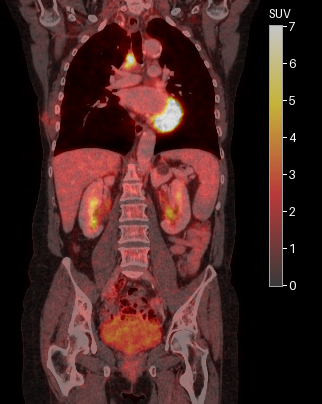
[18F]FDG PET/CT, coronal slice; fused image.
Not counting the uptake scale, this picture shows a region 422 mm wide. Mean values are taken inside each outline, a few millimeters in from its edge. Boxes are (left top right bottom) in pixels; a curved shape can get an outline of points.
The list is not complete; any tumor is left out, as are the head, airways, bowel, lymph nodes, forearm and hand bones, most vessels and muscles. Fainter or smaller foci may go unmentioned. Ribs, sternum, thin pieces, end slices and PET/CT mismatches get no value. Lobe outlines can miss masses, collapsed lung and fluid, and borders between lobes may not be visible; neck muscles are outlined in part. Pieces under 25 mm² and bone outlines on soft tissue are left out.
The plane lies in the middle of the trunk.
| Structure | Location | Uptake |
|---|---|---|
| left adrenal gland | (159 159 163 161) | - |
| right adrenal gland | (110 162 119 174) | - |
| urinary bladder | (101 322 160 351) | peak SUV 3.9 in this picture |
| left kidney | (160 179 190 233) and (150 168 170 187) | SUVmean 2.1, similar to the liver |
| right kidney | (78 177 114 238) | SUVmean 2.3, above the liver |
| liver | (53 147 119 232) | SUVmean 2.0 |
| left lower lobe | (154 104 219 157) | SUVmean 0.5, well below the liver |
| right lower lobe | (54 84 133 154) | SUVmean 0.5, well below the liver |
| right middle lobe | (70 80 111 94) | - |
| left upper lobe | (147 18 213 105) | SUVmean 0.6, well below the liver |
| right upper lobe | (65 23 129 84) | SUVmean 0.6, well below the liver |
| pancreas | (177 175 187 182) | - |
| spleen | (161 149 218 219) | SUVmean 1.9, similar to the liver |
| myocardium | (161 104 180 129) | above SUV 7, the top of the scale |
| left atrium | (122 86 165 116) | SUVmean 1.9, similar to the liver |
| aorta | (136 130 154 173) and (143 40 159 54) | SUVmean 1.4, below the liver |
| left iliac vein | (141 270 152 281) and (158 293 165 309) | - |
| right iliac vein | outline 117,265 119,267 119,274 107,294 101,297 101,291 | SUVmean 1.3, below the liver |
| portal and splenic vein | (171 167 192 176) | - |
| pulmonary artery | (112 72 139 86) and (147 65 160 75) | SUVmean 1.6, below the liver |
| left gluteus medius | (207 280 219 341) | SUVmean 0.8 |
| right gluteus medius | (42 265 67 347) | SUVmean 0.8 |
| left gluteus minimus | (197 291 208 339) | SUVmean 0.8 |
| right gluteus minimus | outline 70,293 74,298 72,313 64,336 53,344 | SUVmean 0.8 |
| left iliopsoas | outline 148,204 151,204 159,234 171,260 176,288 179,290 202,273 202,277 194,291 176,309 169,307 153,275 152,254 150,253 152,241 148,234 148,227 150,226 150,218 147,215 | SUVmean 0.8 |
| right iliopsoas | outline 114,203 118,207 116,244 114,245 116,247 116,256 107,281 104,282 96,296 90,299 82,291 70,267 72,265 89,280 95,281 96,277 91,264 91,257 108,223 | SUVmean 0.8 |
| left ilium and acetabulum | outline 207,265 210,265 215,271 215,276 205,285 198,297 195,315 196,332 194,334 181,332 176,335 172,338 170,346 166,350 164,346 166,345 166,337 169,334 173,316 199,286 | SUVmean 1.1 |
| left inferior pubic (ischiopubic) ramus | (148 365 154 376) | - |
| right ilium and acetabulum | outline 64,257 69,258 69,269 72,277 90,303 89,326 95,342 96,349 94,352 89,349 88,351 86,350 87,346 90,347 90,342 87,342 85,337 68,331 68,323 75,306 75,287 61,261 | SUVmean 1.1 |
| right inferior pubic (ischiopubic) ramus | (103 366 109 375) | - |
| left clavicle | (171 7 179 14) | - |
| right clavicle | (89 16 95 21) | - |
| left femur | (170 330 207 403) | SUVmean 0.6 |
| right femur | (46 330 88 395) | SUVmean 0.7 |
| left humerus | (207 0 227 18) | SUVmean 0.4 |
| right humerus | (37 0 59 26) | SUVmean 0.5 |
| left scapula | (192 6 197 12) | - |
| right scapula | (69 12 74 20) | - |
| vertebrae (parts of 8 levels) | (121 0 141 3) and (128 3 143 13) and (124 164 137 179) and (120 183 143 199) and (119 204 147 219) and (118 224 149 243) and (117 247 147 266) and (122 271 141 277) | SUVmean 1.7 |
| right ribs | (98 21 104 30) and (81 35 88 41) and (71 48 76 55) and (64 62 67 70) and (60 77 64 84) and (58 92 62 99) and (54 104 58 112) and (56 121 58 131) and (52 141 55 149) and (49 166 51 176) and (52 197 53 203) | - |
| left ribs | (166 17 174 25) and (183 31 189 36) and (195 44 199 49) and (204 61 208 67) and (211 79 215 86) and (214 95 218 101) and (214 110 218 118) and (216 126 220 135) and (219 147 223 157) and (221 175 223 183) and (216 202 219 208) | - |
On PET there is increased uptake at (166 209 171 217), in or next to the left kidney (peak SUV 4.6 in this picture). On PET there is increased uptake at (90 200 96 206) and (90 217 96 227), in or next to the right kidney (highest among them: peak SUV 4.9 in this picture).
Focal uptake in the chest, near the midline, next to the right upper lobe, at (123 51 135 69): peak above SUV 7, the top of the scale.